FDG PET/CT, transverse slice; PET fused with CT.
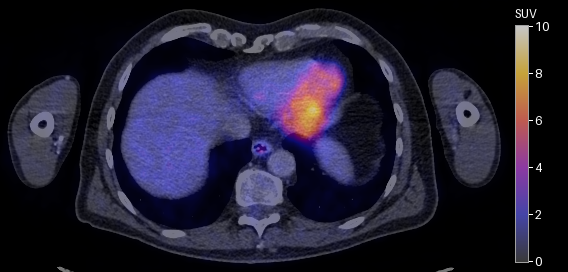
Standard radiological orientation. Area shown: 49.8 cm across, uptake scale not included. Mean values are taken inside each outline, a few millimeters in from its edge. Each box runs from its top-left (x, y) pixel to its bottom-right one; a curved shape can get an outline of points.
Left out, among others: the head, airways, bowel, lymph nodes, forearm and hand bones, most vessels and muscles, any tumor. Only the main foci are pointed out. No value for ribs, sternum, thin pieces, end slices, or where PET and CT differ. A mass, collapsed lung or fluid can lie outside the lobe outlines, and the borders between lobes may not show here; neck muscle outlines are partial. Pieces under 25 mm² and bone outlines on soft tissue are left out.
Level of the lung bases and upper abdomen.
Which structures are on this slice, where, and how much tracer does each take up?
Outlined structures:
- Liver: (121, 74) to (230, 196); SUVmean about 1.6
- Left lower lobe: outline (363, 88) (388, 89) (394, 114) (394, 154) (387, 182) (376, 201) (364, 210) (333, 221) (309, 218) (288, 195) (289, 188) (298, 181) (297, 160) (294, 152) (284, 147) (284, 142) (289, 137) (300, 137) (313, 143) (317, 167) (340, 185) (360, 186) (376, 177) (381, 160) (388, 151) (386, 111) (377, 95) (361, 90); SUVmean about 0.5
- Right lower lobe: outline (154, 49) (183, 55) (185, 67) (161, 71) (136, 89) (120, 129) (120, 158) (131, 178) (147, 194) (179, 200) (193, 196) (208, 182) (209, 160) (215, 148) (248, 140) (250, 159) (237, 169) (227, 202) (208, 224) (180, 228) (154, 221) (135, 207) (118, 179) (112, 153) (115, 115) (132, 71) (144, 55); SUVmean about 0.4
- Right middle lobe: (155, 39) to (231, 59)
- Left upper lobe: (337, 42) to (387, 88); SUVmean about 0.2
- Spleen: (318, 139) to (351, 179); SUVmean about 1.4
- Myocardium: (284, 63) to (345, 130); SUVmean about 6.8
- Left ventricle: (312, 71) to (336, 101)
- Right ventricle: (240, 57) to (319, 111); SUVmean about 1.9
- Aorta: (268, 149) to (294, 176); SUVmean about 1.1
- Inferior vena cava: (220, 114) to (250, 139); SUVmean about 0.9
- Left deep back muscles: (266, 223) to (322, 247); SUVmean about 0.6
- Right deep back muscles: (200, 226) to (254, 248); SUVmean about 0.5
- Left humerus: (456, 101) to (478, 126); SUVmean about 0.4
- Right humerus: (30, 111) to (53, 137); SUVmean about 0.5
- Vertebra: (237, 171) to (282, 205) and (238, 214) to (279, 233); SUVmean about 0.9
- Right ribs: (161, 33) to (170, 41) and (118, 65) to (130, 90) and (107, 109) to (114, 128) and (106, 149) to (113, 168) and (118, 192) to (136, 215) and (163, 231) to (185, 236)
- Left ribs: (349, 32) to (359, 44) and (380, 62) to (391, 81) and (394, 105) to (402, 122) and (395, 139) to (400, 156) and (385, 175) to (394, 196) and (338, 217) to (362, 228)